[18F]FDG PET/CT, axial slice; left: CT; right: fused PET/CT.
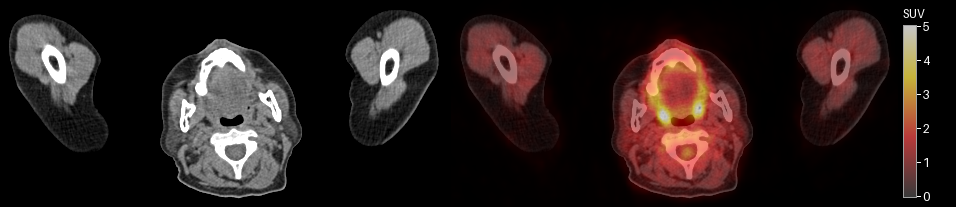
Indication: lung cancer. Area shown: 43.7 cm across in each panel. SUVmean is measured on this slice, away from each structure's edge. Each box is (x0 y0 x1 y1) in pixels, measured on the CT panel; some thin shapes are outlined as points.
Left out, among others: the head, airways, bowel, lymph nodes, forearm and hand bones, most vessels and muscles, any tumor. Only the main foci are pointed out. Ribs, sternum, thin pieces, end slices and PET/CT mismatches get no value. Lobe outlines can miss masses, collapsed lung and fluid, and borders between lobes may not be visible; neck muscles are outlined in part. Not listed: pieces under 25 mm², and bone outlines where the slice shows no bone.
Level of the upper cervical spine.
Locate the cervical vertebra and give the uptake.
Outline 233,129 255,133 248,138 255,142 255,149 243,161 239,178 236,178 232,164 216,152 210,141 215,133 228,133; mean SUV 2.5.
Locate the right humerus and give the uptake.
At (42 44 65 83); mean SUV 0.7.
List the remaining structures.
Left humerus: (380 48 398 86); mean SUV 0.7
A focus of increased uptake lies at the level of the upper neck, right of the midline, in front of the spine, at (198 84 222 125); peak above the display maximum of SUV 5. There is a focus of increased uptake at the level of the upper neck, left of the midline, in front of the spine (peak above the display maximum of SUV 5), at (239 82 255 118). A focus of increased uptake lies at the level of the upper neck, over 4 cm in front of the spine, at (216 62 225 67); SUV up to 2.9 here.